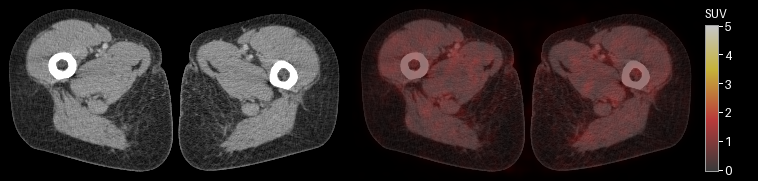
FDG PET/CT, transverse slice; left: CT; right: fused PET/CT.
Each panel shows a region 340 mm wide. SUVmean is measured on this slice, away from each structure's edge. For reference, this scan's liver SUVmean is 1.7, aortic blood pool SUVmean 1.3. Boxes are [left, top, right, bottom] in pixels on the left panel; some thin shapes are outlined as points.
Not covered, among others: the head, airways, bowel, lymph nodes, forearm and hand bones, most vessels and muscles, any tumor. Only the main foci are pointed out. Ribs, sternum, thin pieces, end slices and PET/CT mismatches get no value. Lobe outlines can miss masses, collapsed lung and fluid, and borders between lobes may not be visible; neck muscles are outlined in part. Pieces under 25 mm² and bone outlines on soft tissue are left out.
Level of the upper thighs, below the pelvic bones.
Outlined structures:
Left gluteus maximus: [230, 99, 295, 148]; SUVmean about 0.6
Right gluteus maximus: [53, 94, 121, 145]; SUVmean about 0.5
Left femur: [270, 60, 297, 88]; SUVmean about 0.6
Right femur: [48, 52, 76, 79]; SUVmean about 0.6